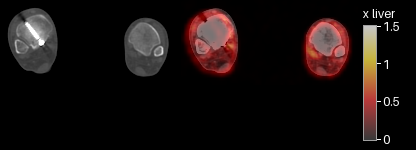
18F-FDG PET/CT, axial slice (bone window); left: CT; right: fused PET/CT.
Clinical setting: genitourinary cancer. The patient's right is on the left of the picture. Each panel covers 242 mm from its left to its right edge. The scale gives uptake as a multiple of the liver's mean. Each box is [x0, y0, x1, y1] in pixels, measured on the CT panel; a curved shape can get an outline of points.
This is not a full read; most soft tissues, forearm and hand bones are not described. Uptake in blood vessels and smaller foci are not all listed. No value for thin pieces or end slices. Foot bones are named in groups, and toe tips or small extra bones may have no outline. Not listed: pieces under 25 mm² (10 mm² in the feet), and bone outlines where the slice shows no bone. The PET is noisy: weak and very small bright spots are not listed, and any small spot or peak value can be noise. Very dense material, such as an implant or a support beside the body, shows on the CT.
The slice passes through the ankles or feet.
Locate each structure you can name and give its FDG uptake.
Anatomy and uptake:
Left fibula: [153, 45, 163, 56]
Right fibula: [14, 38, 29, 53]; mean uptake 0.3 times the liver's
Left tibia: [129, 22, 160, 55]; mean uptake 0.1 times the liver's
Right tibia: [15, 14, 51, 49]; mean uptake 0.2 times the liver's